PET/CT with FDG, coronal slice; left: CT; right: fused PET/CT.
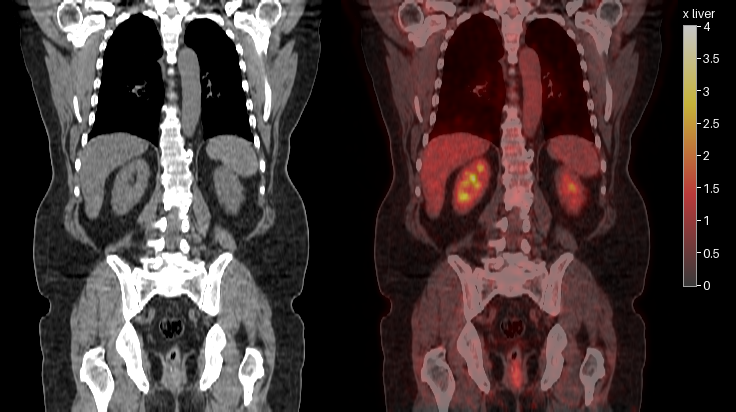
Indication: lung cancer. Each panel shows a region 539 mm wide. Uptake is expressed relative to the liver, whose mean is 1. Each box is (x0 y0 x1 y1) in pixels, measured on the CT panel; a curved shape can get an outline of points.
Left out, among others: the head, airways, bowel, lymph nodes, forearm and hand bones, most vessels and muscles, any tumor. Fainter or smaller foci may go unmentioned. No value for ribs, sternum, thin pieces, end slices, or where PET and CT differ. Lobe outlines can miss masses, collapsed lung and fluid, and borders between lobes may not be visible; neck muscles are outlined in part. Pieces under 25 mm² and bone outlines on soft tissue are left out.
The plane lies in the back part of the trunk.
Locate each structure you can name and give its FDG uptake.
| Structure | Location | Uptake |
|---|---|---|
| left kidney | (214 169 243 211) | mean uptake 1.3 times the liver's |
| right kidney | (111 159 148 214) | mean uptake 1.6 times the liver's |
| liver | (80 134 147 217) | here 1.1 times the whole liver's mean |
| left lower lobe | (201 66 252 139) | mean uptake 0.4 times the liver's |
| right lower lobe | (89 66 163 146) | mean uptake 0.5 times the liver's |
| left upper lobe | (185 19 239 71) | mean uptake 0.3 times the liver's |
| right upper lobe | (103 16 162 74) | mean uptake 0.3 times the liver's |
| spleen | (206 137 257 177) | mean uptake 0.8 times the liver's |
| aorta | (178 47 201 136) | mean uptake 0.8 times the liver's |
| left gluteus maximus | (261 315 273 358) | - |
| right gluteus maximus | (74 315 79 336) | - |
| left gluteus medius | (222 262 264 342) | mean uptake 0.3 times the liver's |
| right gluteus medius | (77 262 117 352) | mean uptake 0.4 times the liver's |
| left psoas | (193 187 209 236) | mean uptake 0.3 times the liver's |
| right psoas | (141 187 159 221) | mean uptake 0.3 times the liver's |
| left hip bone | (200 325 225 389) | mean uptake 0.4 times the liver's |
| left ilium | (201 253 232 314) | mean uptake 0.5 times the liver's |
| right ilium, acetabulum and ischium | outline 107,256 115,256 116,259 120,259 129,268 137,297 138,311 132,314 128,320 138,340 141,367 148,384 147,392 139,389 133,378 130,377 125,359 119,355 116,349 116,340 126,324 126,318 123,314 121,284 114,268 107,261 | mean uptake 0.5 times the liver's |
| sacrum | (133 268 206 308) | mean uptake 0.5 times the liver's |
| left clavicle | (226 0 241 15) | mean uptake 0.3 times the liver's |
| right clavicle | (86 0 113 15) | mean uptake 0.3 times the liver's |
| left femur | (239 346 262 405) | mean uptake 0.2 times the liver's |
| right femur | (80 350 114 411) | mean uptake 0.3 times the liver's |
| left humerus | (255 0 280 27) | mean uptake 0.2 times the liver's |
| right humerus | (57 0 83 33) | mean uptake 0.3 times the liver's |
| left scapula | (234 9 269 55) and (264 81 270 118) | mean uptake 0.4 times the liver's |
| right scapula | (68 12 104 49) and (74 97 79 121) and (74 0 81 5) | mean uptake 0.5 times the liver's |
| vertebrae (parts of 15 levels) | (162 0 167 2) and (175 0 182 2) and (145 0 166 11) and (176 0 197 11) and (159 12 184 30) and (163 34 178 46) and (165 47 176 58) and (168 59 175 61) and (163 109 177 124) and (161 125 181 143) and (161 144 185 158) and (162 159 190 177) and (163 178 191 199) and (163 200 190 217) and (155 218 165 230) and (181 222 188 230) and (148 237 163 249) and (180 240 189 252) and (166 253 179 258) and (163 256 203 271) and (141 259 162 271) | mean uptake 0.8 times the liver's |
| right ribs | (144 9 156 18) and (116 12 127 24) and (105 31 111 36) and (100 44 105 52) and (97 59 102 68) and (94 81 99 90) and (92 97 97 105) and (89 112 93 124) and (82 134 86 146) and (75 159 79 171) and (74 187 78 196) | - |
| left ribs | (187 16 223 24) and (227 31 233 40) and (236 44 242 55) and (239 62 244 71) and (242 81 247 90) and (246 100 251 108) and (250 115 255 127) and (254 137 258 149) and (261 159 264 171) and (261 187 263 193) | - |
On PET there is increased uptake at (229 184 233 189), in or next to the left kidney (peak uptake 2.2 times the liver's mean). Increased uptake in or close to the right kidney lies at (117 190 127 202), (121 172 138 186) and (137 165 141 171); brightest of these: peak uptake 3.5 times the liver's mean.